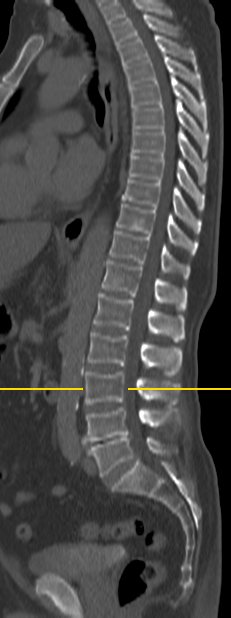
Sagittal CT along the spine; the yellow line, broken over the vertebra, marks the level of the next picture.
The slice is at L3.
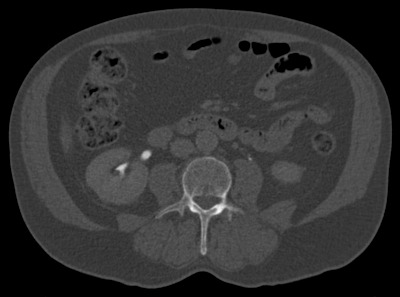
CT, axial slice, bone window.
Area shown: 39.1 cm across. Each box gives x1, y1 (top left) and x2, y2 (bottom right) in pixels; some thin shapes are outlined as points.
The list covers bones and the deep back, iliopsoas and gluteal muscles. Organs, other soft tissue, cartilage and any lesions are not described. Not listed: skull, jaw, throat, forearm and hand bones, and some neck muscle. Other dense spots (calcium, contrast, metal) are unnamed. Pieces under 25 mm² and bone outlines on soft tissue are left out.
Structures:
- L3: outline 202,157 213,157 227,166 230,187 224,201 241,211 225,207 209,218 204,254 201,253 201,218 195,211 187,205 183,213 171,210 156,217 162,209 181,201 184,196 182,175 193,160
- Left paraspinal muscles: x1=211 y1=217 x2=273 y2=267
- Right paraspinal muscles: x1=136 y1=217 x2=197 y2=264
- Left psoas muscle: x1=236 y1=160 x2=261 y2=205
- Right psoas muscle: x1=150 y1=163 x2=177 y2=201